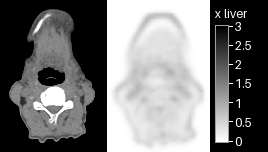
FDG PET/CT, axial view; left: CT; right: PET, darker meaning more uptake.
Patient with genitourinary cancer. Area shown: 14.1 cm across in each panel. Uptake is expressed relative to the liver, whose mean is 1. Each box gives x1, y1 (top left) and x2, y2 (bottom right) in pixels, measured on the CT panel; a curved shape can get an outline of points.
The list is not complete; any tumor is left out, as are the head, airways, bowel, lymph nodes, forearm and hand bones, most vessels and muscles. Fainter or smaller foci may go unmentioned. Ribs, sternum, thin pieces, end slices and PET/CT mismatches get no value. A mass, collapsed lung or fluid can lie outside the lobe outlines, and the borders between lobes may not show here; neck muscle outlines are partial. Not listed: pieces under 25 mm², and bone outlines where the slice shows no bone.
The slice passes through the middle of the neck.
Outlined structures:
Cervical vertebrae (parts of two levels): x1=46 y1=87 x2=59 y2=103 and x1=55 y1=89 x2=72 y2=104 and x1=40 y1=92 x2=49 y2=104 and x1=34 y1=101 x2=41 y2=107 and outline 69,104 72,106 70,108 63,109 57,115 55,122 54,120 49,122 50,115 44,109 35,108 36,105 41,105 51,114 56,114 63,107